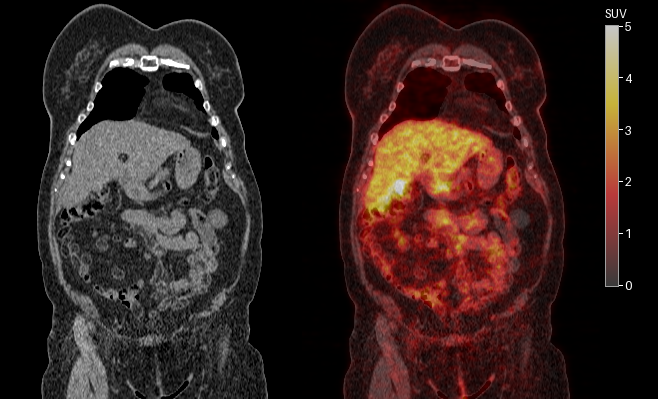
FDG PET/CT, coronal view; left: CT; right: fused PET/CT.
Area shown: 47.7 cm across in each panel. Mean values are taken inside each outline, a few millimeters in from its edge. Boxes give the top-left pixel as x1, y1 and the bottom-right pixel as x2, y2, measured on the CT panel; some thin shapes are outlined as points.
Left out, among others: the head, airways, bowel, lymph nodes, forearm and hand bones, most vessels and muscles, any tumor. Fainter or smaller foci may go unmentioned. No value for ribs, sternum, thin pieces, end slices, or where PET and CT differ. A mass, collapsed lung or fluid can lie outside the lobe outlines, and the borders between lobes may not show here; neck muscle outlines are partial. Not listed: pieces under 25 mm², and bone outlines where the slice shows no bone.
The plane lies in the front part of the trunk.
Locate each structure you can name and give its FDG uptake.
Liver x1=59 y1=120 x2=190 y2=207: SUVmean 3.1 away from the focus. The right middle lobe is at x1=77 y1=84 x2=143 y2=136, SUVmean 0.5, well below the liver. The left upper lobe is at x1=163 y1=73 x2=204 y2=111 and x1=212 y1=127 x2=218 y2=138, SUVmean 0.5, well below the liver. Right upper lobe at x1=101 y1=67 x2=147 y2=85. The pancreas is at x1=149 y1=167 x2=169 y2=184, SUVmean 1.6, below the liver. The stomach is at x1=175 y1=146 x2=200 y2=186 and x1=126 y1=180 x2=152 y2=199, SUVmean 2.1, below the liver. The sternum is at x1=139 y1=56 x2=158 y2=70. The right ribs are at x1=109 y1=62 x2=111 y2=66 and x1=95 y1=82 x2=100 y2=91 and x1=87 y1=103 x2=92 y2=110 and x1=78 y1=114 x2=84 y2=123 and x1=68 y1=135 x2=75 y2=143 and x1=67 y1=161 x2=69 y2=164. Left ribs: x1=195 y1=81 x2=201 y2=89 and x1=203 y1=101 x2=208 y2=110 and x1=211 y1=116 x2=218 y2=125 and x1=222 y1=139 x2=224 y2=145.
Focal uptake at the edge of the liver, at x1=92 y1=180 x2=102 y2=194: peak above SUV 5, the top of the scale.